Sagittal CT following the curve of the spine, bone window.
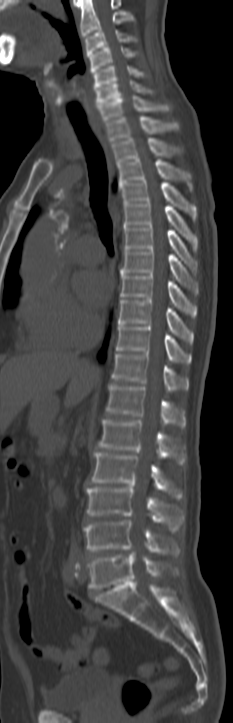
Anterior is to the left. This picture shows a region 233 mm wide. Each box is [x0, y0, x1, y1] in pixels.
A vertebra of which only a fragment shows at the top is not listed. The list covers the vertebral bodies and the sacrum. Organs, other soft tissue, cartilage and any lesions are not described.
Vertebral bodies, top to bottom:
C2: [81, 0, 101, 35] (only partly shown)
C3: [86, 33, 105, 51]
C4: [90, 49, 111, 68]
C5: [95, 69, 114, 84]
C6: [96, 84, 118, 101]
C7: [100, 100, 122, 118]
T1: [106, 120, 130, 138]
T2: [114, 141, 135, 161]
T3: [120, 162, 141, 181]
T4: [122, 183, 147, 200]
T5: [125, 204, 150, 224]
T6: [125, 228, 152, 248]
T7: [125, 252, 153, 272]
T8: [122, 276, 152, 296]
T9: [120, 301, 150, 323]
T10: [117, 327, 149, 350]
T11: [114, 356, 147, 380]
T12: [108, 387, 144, 413]
L1: [100, 420, 140, 449]
L2: [94, 453, 137, 482]
L3: [88, 489, 131, 515]
L4: [86, 520, 130, 548]
L5: [90, 555, 133, 587]
Sacrum and coccyx: [95, 579, 208, 713]